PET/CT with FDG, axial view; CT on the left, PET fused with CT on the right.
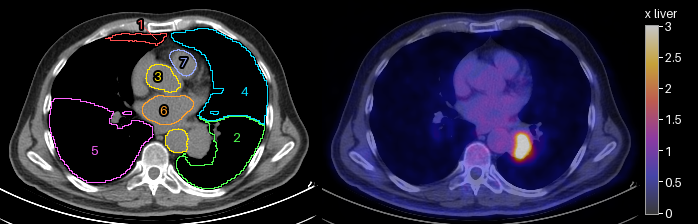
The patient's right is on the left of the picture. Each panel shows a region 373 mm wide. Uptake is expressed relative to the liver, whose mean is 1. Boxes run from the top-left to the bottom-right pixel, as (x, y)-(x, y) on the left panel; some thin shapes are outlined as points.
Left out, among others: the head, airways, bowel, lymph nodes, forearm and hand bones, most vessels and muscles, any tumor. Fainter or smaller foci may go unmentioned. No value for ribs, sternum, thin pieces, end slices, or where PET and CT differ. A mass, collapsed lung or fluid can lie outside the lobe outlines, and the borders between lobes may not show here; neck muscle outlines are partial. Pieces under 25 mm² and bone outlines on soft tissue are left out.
Chest.
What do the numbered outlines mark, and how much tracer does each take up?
1: upper lobe of the right lung
2: lower lobe of the left lung, about 0.3 x liver
3: aorta, about 0.8 x liver
4: upper lobe of the left lung, about 0.2 x liver
5: lower lobe of the right lung, about 0.3 x liver
6: left atrium, about 0.8 x liver
7: right ventricle, about 0.7 x liver
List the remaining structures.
Middle lobe of the right lung: (51, 38)-(154, 111); about 0.2 x liver
Right atrium: (131, 57)-(147, 93); about 0.8 x liver
Left paraspinal muscles: (157, 188)-(190, 204); about 0.4 x liver
Right paraspinal muscles: (112, 186)-(149, 203); about 0.4 x liver
Left scapula: (272, 142)-(293, 161)
Right scapula: (28, 152)-(51, 169)
Sternum: (147, 21)-(175, 32)
Vertebrae (parts of two levels): (127, 143)-(179, 192) and (149, 184)-(157, 193); about 0.9 x liver
Right ribs: (85, 35)-(99, 43) and (53, 60)-(64, 75) and (44, 95)-(50, 114) and (45, 132)-(54, 156) and (135, 163)-(140, 171) and (68, 176)-(97, 191)
Left ribs: (229, 34)-(236, 39) and (259, 62)-(270, 81) and (266, 107)-(272, 128) and (246, 147)-(263, 174) and outline (170, 165) (185, 183) (202, 190) (223, 192) (215, 196) (186, 192) (168, 174) (167, 170)
A focus of increased uptake lies in the chest, left of the midline, next to the lower lobe of the left lung, at (190, 131)-(211, 162); peak above the display maximum of 3 x liver.